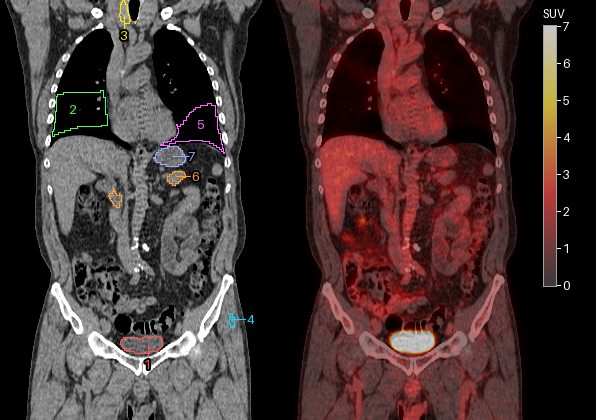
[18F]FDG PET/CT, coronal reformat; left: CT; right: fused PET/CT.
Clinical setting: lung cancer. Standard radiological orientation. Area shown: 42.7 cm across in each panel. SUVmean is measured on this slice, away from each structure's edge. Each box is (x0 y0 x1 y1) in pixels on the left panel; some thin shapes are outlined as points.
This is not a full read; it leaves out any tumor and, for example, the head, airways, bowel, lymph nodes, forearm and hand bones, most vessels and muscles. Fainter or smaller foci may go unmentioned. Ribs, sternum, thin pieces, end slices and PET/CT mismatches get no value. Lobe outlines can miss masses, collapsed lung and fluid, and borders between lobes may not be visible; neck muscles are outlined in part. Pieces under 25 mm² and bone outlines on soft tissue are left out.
The plane lies in the middle of the trunk.
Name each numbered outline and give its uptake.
1: urinary bladder, peak above SUV 7, the top of the scale
2: right middle lobe, SUVmean 0.4, well below the liver
3: right thyroid lobe, SUVmean 1.5, below the liver
4: left gluteus medius
5: left lower lobe, SUVmean 0.2, well below the liver
6: pancreas, SUVmean 1.5, below the liver
7: stomach, SUVmean 1.4, below the liver
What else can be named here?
Left adrenal gland: (153 174 158 185) and (157 186 163 190)
Liver: (49 137 116 233) and (126 156 128 164); SUVmean 2.2
Right lower lobe: outline 108,124 108,126 109,127 109,132 110,134 112,135 113,137 116,137 117,139 119,139 120,141 122,141 123,142 126,142 128,147 125,147 125,146 123,145 121,141 119,141 118,140 115,140 114,138 103,138 102,136 90,136 89,134 67,134 66,136 57,136 56,138 55,138 54,140 53,140 51,142 51,143 50,143 51,141 51,137 54,137 55,135 58,135 59,133 64,133 65,131 70,131 71,129 77,129 78,127 101,127 102,126 107,126
Left upper lobe: (153 30 213 125); SUVmean 0.4, well below the liver
Right upper lobe: (57 30 112 93); SUVmean 0.5, well below the liver
Spleen: (211 163 222 175)
Left thyroid lobe: (136 0 149 25); SUVmean 1.3, below the liver
Myocardium: (149 109 176 140); SUVmean 1.5, below the liver
Left atrium: (120 96 156 134); SUVmean 1.8, below the liver
Right atrium: (110 111 129 136); SUVmean 1.1, below the liver
Left ventricle: (150 114 164 134)
Aorta: (131 172 147 261) and (125 43 151 66); SUVmean 1.9, similar to the liver
Left common iliac artery: (139 261 154 275)
Left external iliac artery: (176 321 180 327)
Right common iliac artery: (129 264 138 284)
Right external iliac artery: (100 317 105 323)
Left external iliac or femoral vein: (174 326 180 335)
Right iliac vein: (102 321 110 333); SUVmean 1.5, below the liver
Inferior vena cava: (115 214 130 265) and (113 148 126 183) and (120 135 133 141); SUVmean 1.7, below the liver
Portal and splenic vein: (90 165 107 173) and (162 172 168 177)
Pulmonary artery: (120 69 149 89); SUVmean 1.9, similar to the liver
Left gluteus minimus: (218 296 231 336); SUVmean 0.8
Right gluteus minimus: (53 300 61 325)
Left iliopsoas: outline 218,283 220,286 218,287 217,297 202,315 196,329 185,329 183,327 183,317 186,309 191,309 201,304 and (194 352 215 376); SUVmean 0.8
Right iliopsoas: (68 298 99 333) and (66 356 84 374); SUVmean 0.9
Left hip bone: outline 186,330 192,332 195,337 187,353 176,357 167,355 157,365 153,366 147,374 144,374 142,358 161,351 169,343 178,339; SUVmean 1.1
Left ilium: outline 224,274 231,276 232,282 229,283 222,296 217,318 211,324 206,335 198,336 200,322 218,297; SUVmean 1.4
Right hip bone: outline 92,332 97,332 105,337 125,354 140,358 140,372 134,374 131,368 122,365 115,357 103,357 94,353 87,340 87,337; SUVmean 1.1
Right ilium: outline 55,281 58,283 70,310 77,315 82,326 81,333 75,333 71,322 64,318 59,302 51,290; SUVmean 1.4
Left clavicle: (161 7 171 18); SUVmean 0.9
Right clavicle: (92 7 101 18)
Left femur: (193 345 199 353)
Right ribs: (92 24 102 29) and (75 37 81 42) and (62 54 69 61) and (56 69 61 78) and (51 84 56 93) and (49 99 54 108) and (47 114 52 123) and (45 135 49 145) and (45 157 48 166) and (47 186 51 192)
Left ribs: (167 24 179 31) and (188 37 193 44) and (199 52 205 61) and (207 67 213 74) and (212 81 217 89) and (216 97 220 106) and (218 112 224 123) and (222 131 226 141) and (225 157 229 166) and (226 184 229 192)